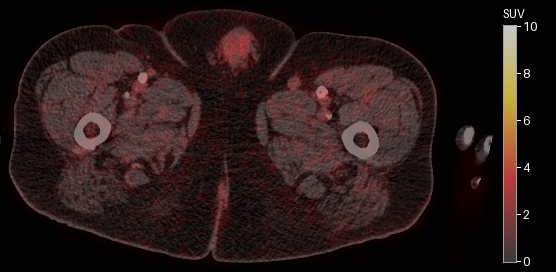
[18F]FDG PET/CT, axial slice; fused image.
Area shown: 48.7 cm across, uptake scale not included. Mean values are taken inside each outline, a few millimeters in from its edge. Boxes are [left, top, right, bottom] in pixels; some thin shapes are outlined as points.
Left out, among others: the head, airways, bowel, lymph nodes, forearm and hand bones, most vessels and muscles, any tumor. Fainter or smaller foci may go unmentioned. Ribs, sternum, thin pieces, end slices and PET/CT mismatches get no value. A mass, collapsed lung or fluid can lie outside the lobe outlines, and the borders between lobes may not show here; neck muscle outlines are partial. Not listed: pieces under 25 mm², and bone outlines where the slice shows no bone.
Level of the upper thighs, below the pelvic bones.
[{"structure": "left gluteus maximus", "location": "[326, 175, 382, 226]", "uptake": "SUVmean 0.7"}, {"structure": "right gluteus maximus", "location": "[64, 166, 119, 206]", "uptake": "SUVmean 0.6"}, {"structure": "left femur", "location": "[342, 121, 378, 158]", "uptake": "SUVmean 0.6"}, {"structure": "right femur", "location": "[74, 112, 110, 149]", "uptake": "SUVmean 0.9"}]